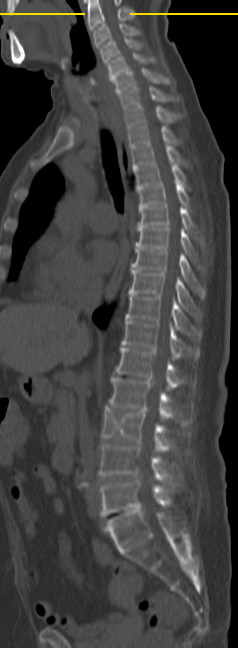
Sagittal CT along the spine; the yellow line, broken over the vertebra, marks the level of the next picture.
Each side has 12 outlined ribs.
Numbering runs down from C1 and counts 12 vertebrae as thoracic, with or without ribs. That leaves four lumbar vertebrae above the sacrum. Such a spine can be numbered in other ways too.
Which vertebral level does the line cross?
The line crosses the C2 vertebral body.
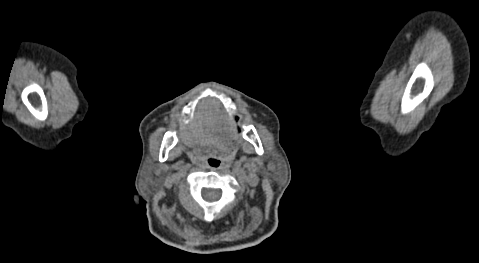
Transverse CT slice, soft-tissue window.
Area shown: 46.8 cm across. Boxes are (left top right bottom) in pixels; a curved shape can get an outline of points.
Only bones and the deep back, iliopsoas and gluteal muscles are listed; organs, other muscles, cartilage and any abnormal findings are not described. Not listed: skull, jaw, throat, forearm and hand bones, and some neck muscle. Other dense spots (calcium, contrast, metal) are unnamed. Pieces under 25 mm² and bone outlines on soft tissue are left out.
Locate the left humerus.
At (401 62 433 114).
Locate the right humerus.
At (22 83 47 120).
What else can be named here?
C2 vertebra: (188 172 237 221)